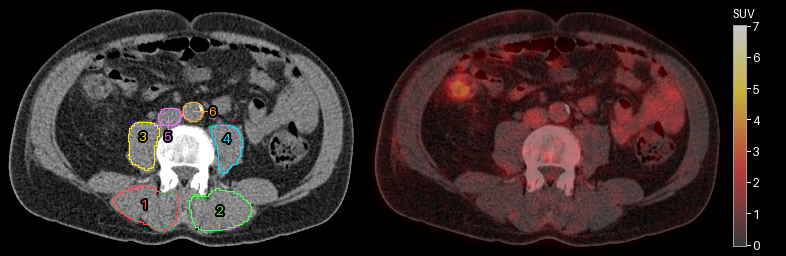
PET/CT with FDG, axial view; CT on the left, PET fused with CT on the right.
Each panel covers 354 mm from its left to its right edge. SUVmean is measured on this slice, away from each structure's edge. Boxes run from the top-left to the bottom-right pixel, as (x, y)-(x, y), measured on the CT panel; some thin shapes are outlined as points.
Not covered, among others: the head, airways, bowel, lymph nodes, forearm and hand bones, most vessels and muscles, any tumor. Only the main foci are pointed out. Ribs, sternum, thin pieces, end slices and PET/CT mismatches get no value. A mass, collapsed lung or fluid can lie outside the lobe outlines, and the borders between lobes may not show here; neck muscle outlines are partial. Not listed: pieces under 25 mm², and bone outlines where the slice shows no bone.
Abdominal level.
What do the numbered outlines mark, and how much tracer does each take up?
1: right deep back muscles, SUVmean 0.6
2: left deep back muscles, SUVmean 0.5
3: right psoas, SUVmean 0.7
4: left psoas, SUVmean 0.7
5: inferior vena cava, SUVmean 1.9
6: aorta, SUVmean 1.4
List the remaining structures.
Vertebrae (parts of two levels): (157, 125)-(213, 195) and (171, 179)-(177, 187) and (191, 180)-(197, 187); SUVmean 1.3